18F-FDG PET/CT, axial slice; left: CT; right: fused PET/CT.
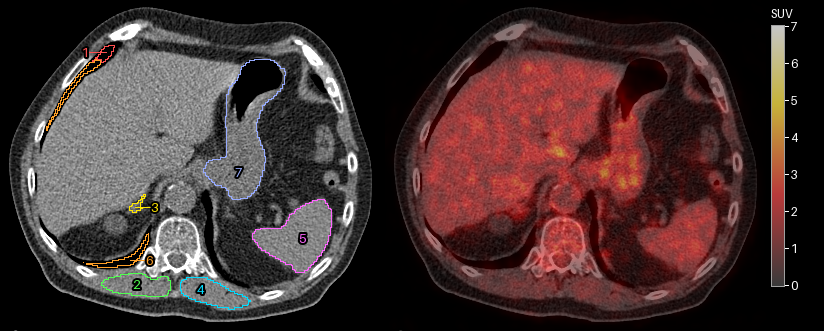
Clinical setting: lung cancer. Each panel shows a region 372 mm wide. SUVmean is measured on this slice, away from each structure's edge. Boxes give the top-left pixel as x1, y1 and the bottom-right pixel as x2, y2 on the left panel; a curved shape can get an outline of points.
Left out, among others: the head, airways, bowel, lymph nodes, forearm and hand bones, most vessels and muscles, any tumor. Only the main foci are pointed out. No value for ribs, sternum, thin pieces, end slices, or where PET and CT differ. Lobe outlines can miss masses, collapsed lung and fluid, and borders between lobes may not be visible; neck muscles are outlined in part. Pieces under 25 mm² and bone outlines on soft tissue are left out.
Lower chest and upper abdomen.
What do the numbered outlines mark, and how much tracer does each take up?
1: right middle lobe
2: right deep back muscles, SUVmean 1.0
3: right adrenal gland
4: left deep back muscles, SUVmean 1.0
5: spleen, SUVmean 1.9, similar to the liver
6: right lower lobe
7: stomach, SUVmean 1.7, similar to the liver
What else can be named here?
Left adrenal gland: x1=225 y1=208 x2=233 y2=216
Liver: x1=37 y1=49 x2=240 y2=233; SUVmean 1.9
Left lower lobe: x1=205 y1=220 x2=217 y2=267 and x1=203 y1=197 x2=210 y2=213
Left upper lobe: x1=314 y1=77 x2=322 y2=87
Aorta: x1=165 y1=182 x2=196 y2=213; SUVmean 1.5, below the liver
Inferior vena cava: x1=155 y1=163 x2=170 y2=173
Vertebra: x1=148 y1=217 x2=202 y2=276; SUVmean 2.2
Right ribs: x1=63 y1=56 x2=90 y2=87 and x1=35 y1=122 x2=45 y2=139 and x1=28 y1=168 x2=34 y2=193 and x1=40 y1=228 x2=54 y2=250 and x1=137 y1=248 x2=154 y2=269 and x1=77 y1=266 x2=94 y2=275
Left ribs: x1=326 y1=82 x2=342 y2=112 and x1=348 y1=153 x2=356 y2=170 and x1=343 y1=202 x2=353 y2=224 and x1=200 y1=254 x2=217 y2=276 and x1=309 y1=257 x2=331 y2=278 and x1=261 y1=291 x2=284 y2=298